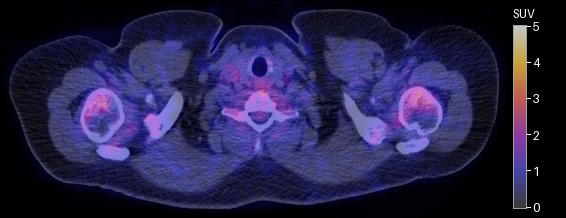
PET/CT with FDG, axial slice; fused image.
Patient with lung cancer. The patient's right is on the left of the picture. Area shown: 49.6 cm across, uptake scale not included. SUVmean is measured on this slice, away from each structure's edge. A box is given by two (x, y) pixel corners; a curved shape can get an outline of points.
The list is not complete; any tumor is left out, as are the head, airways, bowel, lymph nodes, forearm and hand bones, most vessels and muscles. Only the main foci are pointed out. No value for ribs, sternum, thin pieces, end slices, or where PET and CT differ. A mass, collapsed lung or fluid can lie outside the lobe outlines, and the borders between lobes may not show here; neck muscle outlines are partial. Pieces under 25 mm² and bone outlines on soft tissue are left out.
The slice passes through the lower neck.
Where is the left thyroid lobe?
At (273, 64)-(281, 80).
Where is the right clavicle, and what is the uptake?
At (144, 91)-(183, 137); SUVmean 1.2.
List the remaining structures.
Cervical vertebrae (parts of two levels): (250, 93)-(269, 100) and outline (250, 99) (257, 108) (246, 113) (257, 126) (264, 125) (272, 116) (271, 111) (262, 108) (270, 101) (274, 103) (276, 111) (294, 110) (297, 114) (282, 120) (275, 119) (259, 131) (245, 120) (222, 113) (224, 109) (246, 112) (246, 102)
Right thyroid lobe: (241, 61)-(250, 85)
Left scapula: (397, 136)-(427, 154); SUVmean 1.0
Right scapula: (98, 144)-(128, 160) and (146, 94)-(155, 107); SUVmean 1.3
Left deep back muscles (part): (266, 126)-(297, 155); SUVmean 0.9
Left humerus: (398, 87)-(441, 136); SUVmean 1.6
Right humerus: (81, 89)-(124, 143); SUVmean 1.4
Right deep back muscles (part): (222, 126)-(251, 155); SUVmean 0.9
Left clavicle: (342, 93)-(386, 143); SUVmean 1.1